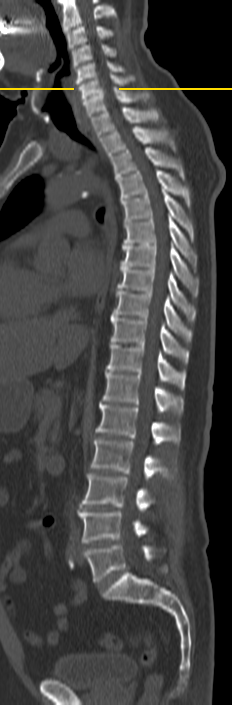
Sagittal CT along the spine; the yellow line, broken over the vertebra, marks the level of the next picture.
The line runs through the body of C6.
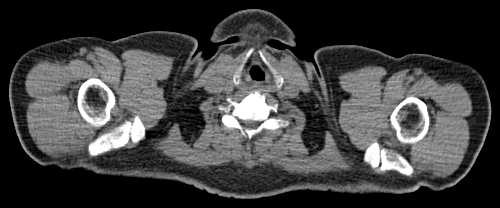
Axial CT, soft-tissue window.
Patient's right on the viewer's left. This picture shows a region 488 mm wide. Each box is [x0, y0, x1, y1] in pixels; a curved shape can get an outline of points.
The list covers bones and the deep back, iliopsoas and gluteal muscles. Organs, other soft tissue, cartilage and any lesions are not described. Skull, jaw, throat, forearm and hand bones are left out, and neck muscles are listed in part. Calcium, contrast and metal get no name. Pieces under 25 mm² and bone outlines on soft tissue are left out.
Labeled structures:
C6: [219, 93, 276, 118] and [223, 117, 239, 127]
Part of C7: [248, 119, 287, 135]
Left clavicle: [365, 143, 380, 166]
Right clavicle: [128, 118, 144, 141]
Left humerus: [390, 97, 428, 143]
Right humerus: [78, 78, 115, 126]
Left scapula: [380, 149, 411, 175]
Right scapula: [90, 122, 128, 154]
Left paraspinal muscles (part): [256, 134, 284, 161]
Right paraspinal muscles (part): [213, 131, 241, 156]